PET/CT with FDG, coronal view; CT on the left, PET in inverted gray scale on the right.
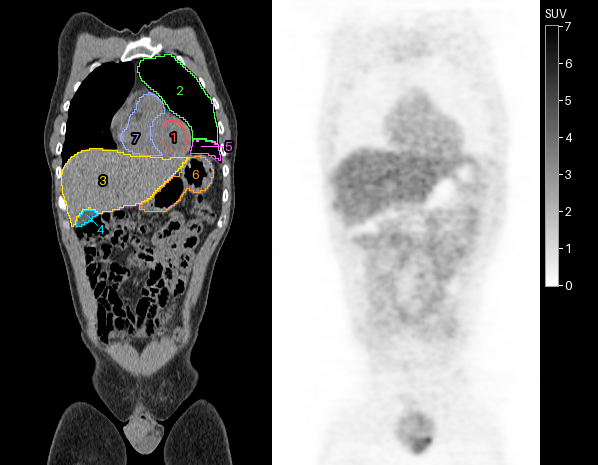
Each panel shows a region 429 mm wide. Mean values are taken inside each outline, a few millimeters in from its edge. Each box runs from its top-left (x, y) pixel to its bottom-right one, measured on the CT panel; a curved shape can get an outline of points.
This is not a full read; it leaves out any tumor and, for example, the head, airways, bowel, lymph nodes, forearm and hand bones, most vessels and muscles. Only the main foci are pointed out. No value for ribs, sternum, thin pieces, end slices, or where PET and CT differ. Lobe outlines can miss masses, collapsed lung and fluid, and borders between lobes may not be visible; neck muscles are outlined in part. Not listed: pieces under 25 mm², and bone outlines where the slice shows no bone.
The plane lies in the front part of the trunk.
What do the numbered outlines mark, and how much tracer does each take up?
1: left ventricle, SUVmean 2.0
2: left upper lobe, SUVmean 0.4
3: liver, SUVmean 3.0
4: gallbladder, SUVmean 2.3
5: left lower lobe, SUVmean 0.5
6: stomach, SUVmean 1.1
7: right ventricle, SUVmean 2.0
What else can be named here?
Right middle lobe: (61, 107) to (117, 160); SUVmean 0.4
Right upper lobe: (68, 62) to (133, 113); SUVmean 0.4
Myocardium: outline (165, 112) (182, 118) (190, 127) (191, 145) (188, 151) (182, 155) (165, 155) (156, 147) (151, 138) (151, 127) (154, 120); SUVmean 1.9
Right atrium: (109, 105) to (128, 134); SUVmean 1.6
Sternum: (121, 39) to (155, 61)
Right ribs: (89, 62) to (98, 70) and (73, 82) to (79, 91) and (63, 101) to (68, 110) and (60, 124) to (65, 134) and (56, 142) to (60, 153) and (56, 167) to (59, 177) and (59, 195) to (64, 207)
Left ribs: (177, 56) to (186, 65) and (200, 79) to (204, 87) and (212, 99) to (217, 108) and (218, 122) to (223, 132) and (220, 144) to (225, 155) and (223, 165) to (227, 173) and (223, 189) to (227, 200) and (218, 216) to (225, 226)